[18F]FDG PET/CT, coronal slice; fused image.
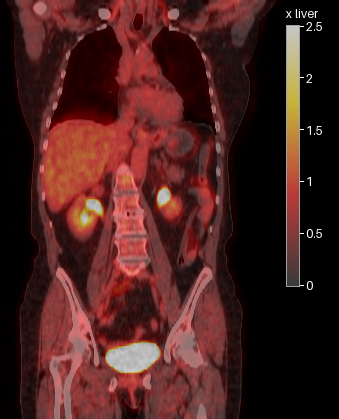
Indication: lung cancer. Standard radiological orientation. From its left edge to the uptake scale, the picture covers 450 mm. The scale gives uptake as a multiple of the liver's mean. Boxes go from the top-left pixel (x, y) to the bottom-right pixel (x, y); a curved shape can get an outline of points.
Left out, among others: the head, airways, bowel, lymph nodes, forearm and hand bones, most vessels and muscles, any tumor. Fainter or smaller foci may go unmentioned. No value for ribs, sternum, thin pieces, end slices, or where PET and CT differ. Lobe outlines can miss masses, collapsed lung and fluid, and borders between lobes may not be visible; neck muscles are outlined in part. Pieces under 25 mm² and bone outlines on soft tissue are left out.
The plane lies in the middle of the trunk.
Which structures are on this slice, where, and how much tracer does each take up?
Left adrenal gland at (153, 156) to (160, 168). Right adrenal gland at (102, 166) to (111, 177). Urinary bladder, (107, 344) to (157, 371), peak above 2.5 times the liver's mean, the top of the scale. Left kidney, (160, 197) to (182, 218), mean uptake 1.2 times the liver's. The right kidney is at (67, 194) to (97, 240) and (91, 184) to (104, 196), mean uptake 1.2 times the liver's. Liver, (44, 119) to (111, 212) and (120, 134) to (130, 149), mean uptake on this slice 1.1 times the whole liver's mean. The left lower lobe is at (186, 109) to (214, 130). Right lower lobe (51, 88) to (116, 124): mean uptake 0.3 times the liver's. Right middle lobe (64, 78) to (117, 105): mean uptake 0.3 times the liver's. The left upper lobe is at (153, 28) to (210, 118), mean uptake 0.2 times the liver's. The right upper lobe is at (65, 28) to (121, 80), mean uptake 0.2 times the liver's. Pancreas, (167, 166) to (183, 183), mean uptake 0.6 times the liver's. Stomach (145, 128) to (193, 155): mean uptake 0.5 times the liver's. The myocardium is at outline (161, 91) (174, 91) (182, 100) (182, 112) (179, 118) (177, 121) (173, 121) (172, 124) (167, 124) (166, 127) (160, 127) (159, 124) (152, 124) (150, 121) (150, 119) (156, 119) (157, 122) (163, 122) (164, 119) (170, 119) (175, 112) (175, 100) (171, 96) (167, 96) (166, 93) (161, 93). The left atrium is at (128, 88) to (159, 118), mean uptake 0.7 times the liver's. Right atrium at (122, 106) to (131, 118). Left ventricle (151, 94) to (175, 121): mean uptake 0.7 times the liver's. The aorta is at (131, 141) to (147, 177) and (131, 50) to (152, 80), mean uptake 0.8 times the liver's. Left iliac artery at (150, 275) to (152, 280). The right iliac artery is at (104, 278) to (113, 296). The left iliac vein is at (138, 269) to (148, 280) and (160, 303) to (166, 318). The right iliac vein is at (111, 269) to (119, 280) and (97, 306) to (102, 318). Inferior vena cava (106, 113) to (133, 165): mean uptake 0.8 times the liver's. The portal and splenic vein is at (164, 163) to (167, 168). Pulmonary artery, (142, 66) to (157, 77), mean uptake 0.7 times the liver's. Left gluteus medius, (204, 281) to (222, 346), mean uptake 0.5 times the liver's. The right gluteus medius is at (40, 278) to (63, 355), mean uptake 0.5 times the liver's. Left gluteus minimus (194, 297) to (210, 349): mean uptake 0.5 times the liver's. The right gluteus minimus is at (54, 297) to (71, 349), mean uptake 0.6 times the liver's. Left iliopsoas outline (142, 197) (152, 216) (158, 240) (165, 253) (179, 306) (182, 305) (189, 288) (193, 285) (192, 293) (174, 324) (169, 324) (153, 277) (150, 231) (146, 224) (146, 209) (141, 205) and (189, 372) to (197, 387): mean uptake 0.4 times the liver's. Right psoas, outline (109, 203) (111, 203) (109, 216) (112, 244) (111, 262) (102, 299) (97, 309) (94, 310) (90, 321) (81, 309) (74, 288) (76, 288) (78, 296) (83, 305) (86, 306) (86, 309) (91, 310) (88, 281) (95, 253) (101, 240) (104, 216), mean uptake 0.5 times the liver's. Left ilium and acetabulum, outline (202, 269) (210, 269) (212, 277) (201, 288) (193, 306) (193, 315) (190, 319) (193, 337) (184, 337) (179, 343) (174, 343) (169, 350) (169, 362) (165, 362) (164, 347) (170, 331) (177, 324) (180, 316) (183, 315), mean uptake 0.5 times the liver's. Left pubic bone at (142, 375) to (150, 390). Right ilium and acetabulum outline (56, 269) (62, 269) (66, 277) (69, 278) (75, 299) (80, 306) (81, 312) (89, 322) (97, 353) (97, 365) (95, 365) (94, 356) (86, 346) (69, 340) (70, 331) (73, 327) (72, 310) (62, 281) (56, 277): mean uptake 0.6 times the liver's. The right inferior pubic (ischiopubic) ramus is at (109, 378) to (116, 390). The left clavicle is at (169, 9) to (177, 18). The right clavicle is at (99, 9) to (109, 18). The left femur is at (172, 338) to (206, 368) and (197, 403) to (205, 418), mean uptake 0.3 times the liver's. Right femur (50, 341) to (90, 418): mean uptake 0.5 times the liver's. Right humerus at (34, 0) to (45, 15). The vertebrae (parts of six levels) are at (118, 163) to (127, 171) and (114, 175) to (136, 193) and (113, 197) to (142, 215) and (115, 216) to (145, 237) and (115, 238) to (146, 262) and (120, 263) to (144, 274), mean uptake 0.9 times the liver's. The right ribs are at (97, 25) to (105, 30) and (79, 38) to (82, 40) and (66, 50) to (69, 58) and (61, 69) to (64, 77) and (57, 88) to (61, 96) and (53, 103) to (56, 108) and (46, 119) to (50, 127) and (43, 141) to (47, 149) and (40, 166) to (42, 171) and (42, 191) to (44, 199). The left ribs are at (169, 28) to (177, 30) and (190, 34) to (195, 40) and (201, 53) to (205, 58) and (206, 72) to (210, 77) and (209, 88) to (212, 96) and (211, 106) to (215, 115) and (215, 122) to (218, 130) and (216, 144) to (219, 152) and (216, 169) to (219, 174) and (216, 197) to (218, 202).
Increased uptake in or close to the left kidney lies at (158, 188) to (169, 205); peak above 2.5 times the liver's mean, the top of the scale. On PET there is increased uptake at (81, 213) to (88, 224) and (87, 200) to (101, 212), in or next to the right kidney (highest among them: peak above 2.5 times the liver's mean, the top of the scale).